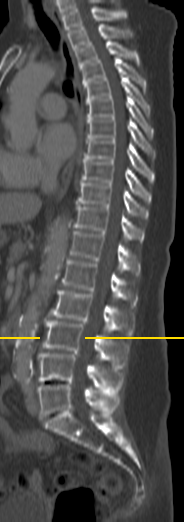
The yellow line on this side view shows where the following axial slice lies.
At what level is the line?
The line runs through the body of L3.
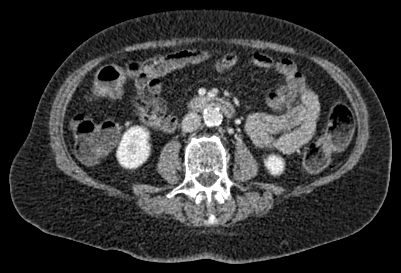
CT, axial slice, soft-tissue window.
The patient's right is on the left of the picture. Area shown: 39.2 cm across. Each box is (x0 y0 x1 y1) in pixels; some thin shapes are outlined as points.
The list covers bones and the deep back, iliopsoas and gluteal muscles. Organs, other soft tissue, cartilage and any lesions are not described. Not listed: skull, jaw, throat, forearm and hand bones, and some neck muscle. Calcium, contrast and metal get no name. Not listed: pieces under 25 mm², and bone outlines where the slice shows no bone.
| Structure | Location |
|---|---|
| part of L2 | (216 193 223 201) and (196 196 202 201) |
| L3 vertebra | (167 136 234 201) |
| left deep back muscles | (218 191 268 223) |
| right deep back muscles | (143 197 206 224) |
| left psoas | (235 142 257 179) |
| right psoas | (158 142 178 181) |